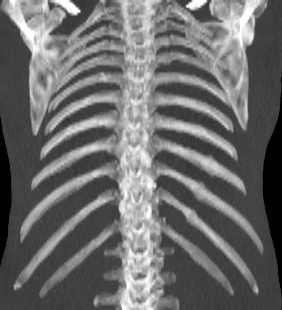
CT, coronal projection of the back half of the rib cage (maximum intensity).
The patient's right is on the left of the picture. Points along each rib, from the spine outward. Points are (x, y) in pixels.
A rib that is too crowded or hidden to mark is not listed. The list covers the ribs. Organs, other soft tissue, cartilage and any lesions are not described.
Left 1st rib: (187, 12)
Right 2nd rib: (86, 26)
Right 3rd rib: (109, 31) (89, 37)
Left 3rd rib: (167, 25)
Right 4th rib: (110, 45) (90, 50)
Left 4th rib: (168, 40) (188, 45)
Right 5th rib: (111, 60) (90, 64) (68, 76)
Left 5th rib: (169, 57) (190, 60) (210, 71)
Right 6th rib: (110, 76) (89, 80) (67, 91)
Left 6th rib: (168, 76) (189, 79) (209, 87)
Right 7th rib: (108, 95) (87, 101) (65, 112)
Left 7th rib: (166, 100) (187, 101) (207, 109)
Right 8th rib: (106, 119) (85, 125) (64, 134)
Left 8th rib: (164, 123) (185, 126) (205, 134)
Right 9th rib: (105, 143) (85, 150) (64, 161)
Left 9th rib: (164, 144) (185, 153) (206, 164)
Right 10th rib: (107, 169) (86, 178) (66, 188)
Left 10th rib: (165, 170) (186, 181) (208, 197)
Right 11th rib: (108, 195) (88, 208) (69, 225)
Left 11th rib: (166, 196) (189, 214) (211, 234)
Right 12th rib: (110, 230) (91, 246) (70, 264)
Left 12th rib: (169, 231) (191, 249) (212, 268)